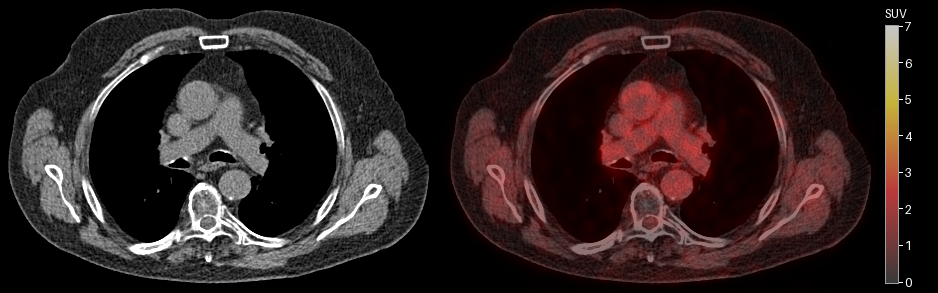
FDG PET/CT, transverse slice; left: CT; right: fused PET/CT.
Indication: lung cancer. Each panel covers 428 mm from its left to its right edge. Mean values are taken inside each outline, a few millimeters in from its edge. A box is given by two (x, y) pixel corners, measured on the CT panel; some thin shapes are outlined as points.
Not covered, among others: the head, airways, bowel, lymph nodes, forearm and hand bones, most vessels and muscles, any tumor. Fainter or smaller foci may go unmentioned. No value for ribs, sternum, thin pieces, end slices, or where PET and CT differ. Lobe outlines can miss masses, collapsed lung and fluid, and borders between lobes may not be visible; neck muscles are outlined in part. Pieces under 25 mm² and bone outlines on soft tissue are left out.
The slice passes through the chest.
[{"structure": "left lower lobe", "location": "(239, 171)-(329, 235)", "uptake": "SUVmean 0.4"}, {"structure": "right lower lobe", "location": "(96, 165)-(191, 241)", "uptake": "SUVmean 0.4"}, {"structure": "right middle lobe", "location": "(118, 121)-(143, 146)"}, {"structure": "left upper lobe", "location": "(229, 51)-(334, 178)", "uptake": "SUVmean 0.4"}, {"structure": "right upper lobe", "location": "(90, 54)-(200, 184)", "uptake": "SUVmean 0.3"}, {"structure": "aorta", "location": "(179, 81)-(217, 118) and (218, 168)-(251, 200)", "uptake": "SUVmean 1.8"}, {"structure": "pulmonary artery", "location": "outline (227, 96) (234, 96) (240, 104) (240, 124) (265, 158) (262, 170) (247, 166) (218, 133) (194, 152) (164, 157) (163, 147) (198, 125) (211, 121)", "uptake": "SUVmean 1.8"}, {"structure": "left deep back muscles", "location": "(215, 238)-(252, 260)", "uptake": "SUVmean 0.7"}, {"structure": "right deep back muscles", "location": "(172, 241)-(203, 260)", "uptake": "SUVmean 0.7"}, {"structure": "left scapula", "location": "outline (370, 184) (380, 186) (378, 194) (363, 201) (350, 218) (318, 239) (321, 233) (346, 217) (355, 208)"}, {"structure": "right scapula", "location": "outline (50, 164) (60, 169) (62, 193) (78, 220) (64, 202) (58, 184) (46, 172) (45, 167)"}, {"structure": "sternum", "location": "(199, 35)-(228, 48)"}, {"structure": "vertebrae (parts of two levels)", "location": "(176, 182)-(240, 244) and (206, 251)-(211, 261)", "uptake": "SUVmean 0.6"}, {"structure": "right ribs", "location": "outline (133, 64) (139, 66) (109, 91) (98, 107) (97, 113) (94, 117) (92, 115) (90, 117) (99, 94) and outline (82, 181) (85, 181) (94, 193) (100, 207) (103, 223) (93, 212) (84, 192) and outline (177, 229) (180, 231) (179, 234) (167, 247) (148, 254) (138, 254) (130, 249) (133, 245) (159, 241)"}, {"structure": "left ribs", "location": "outline (315, 81) (331, 99) (342, 128) (343, 149) (342, 146) (340, 147) (340, 142) (336, 140) (329, 110) and (313, 188)-(337, 224) and outline (228, 213) (253, 233) (266, 238) (282, 239) (283, 243) (280, 246) (264, 246) (244, 241) (242, 235) (227, 221)"}]